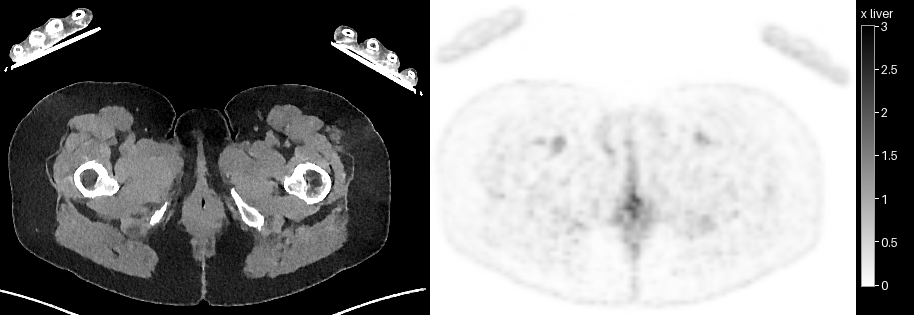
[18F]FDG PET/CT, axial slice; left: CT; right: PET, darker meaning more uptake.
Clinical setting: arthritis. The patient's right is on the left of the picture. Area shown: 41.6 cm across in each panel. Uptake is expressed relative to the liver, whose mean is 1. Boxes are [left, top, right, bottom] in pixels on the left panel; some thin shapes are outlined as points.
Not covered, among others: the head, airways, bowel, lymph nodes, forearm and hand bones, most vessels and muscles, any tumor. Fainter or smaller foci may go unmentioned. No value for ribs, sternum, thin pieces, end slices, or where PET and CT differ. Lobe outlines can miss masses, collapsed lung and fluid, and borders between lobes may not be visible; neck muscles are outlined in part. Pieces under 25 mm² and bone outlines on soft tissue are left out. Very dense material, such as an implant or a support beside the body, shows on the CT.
The slice passes through the pelvis.
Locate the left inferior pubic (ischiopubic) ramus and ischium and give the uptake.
Outline 231,190 235,191 248,207 263,217 260,229 242,220; mean uptake 0.3 times the liver's.
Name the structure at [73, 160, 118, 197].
Right femur, mean uptake 0.2 times the liver's.
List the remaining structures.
Left gluteus maximus: [248, 213, 344, 277]; mean uptake 0.2 times the liver's
Right gluteus maximus: [57, 210, 153, 273]; mean uptake 0.2 times the liver's
Right inferior pubic (ischiopubic) ramus and ischium: [151, 204, 166, 224]
Left femur: [285, 161, 331, 203]; mean uptake 0.2 times the liver's